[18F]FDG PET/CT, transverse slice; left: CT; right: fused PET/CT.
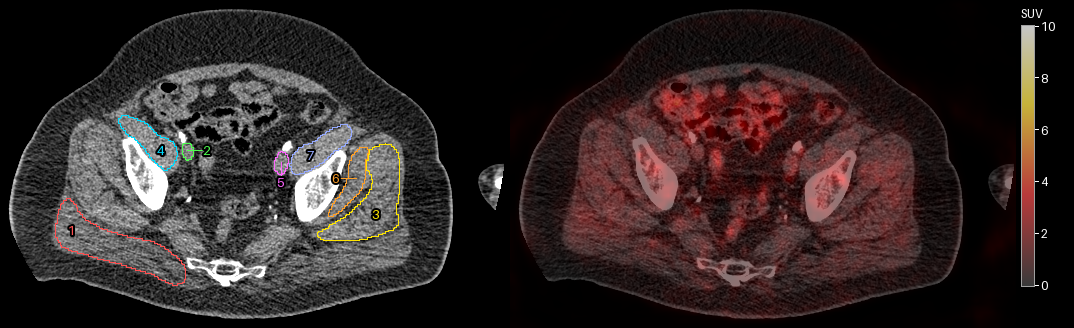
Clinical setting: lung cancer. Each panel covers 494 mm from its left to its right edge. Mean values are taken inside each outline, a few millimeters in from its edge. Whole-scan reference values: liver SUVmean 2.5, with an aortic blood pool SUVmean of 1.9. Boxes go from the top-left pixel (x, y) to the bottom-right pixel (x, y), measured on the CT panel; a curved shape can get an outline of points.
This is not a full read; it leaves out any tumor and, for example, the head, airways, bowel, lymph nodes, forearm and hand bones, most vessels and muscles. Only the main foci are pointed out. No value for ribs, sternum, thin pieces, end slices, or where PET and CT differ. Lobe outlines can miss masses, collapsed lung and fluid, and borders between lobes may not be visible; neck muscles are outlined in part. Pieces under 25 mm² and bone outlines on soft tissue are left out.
Pelvic level.
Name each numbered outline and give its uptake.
1: right gluteus maximus, SUVmean about 1.0
2: right external iliac vein
3: left gluteus medius, SUVmean about 1.3
4: right iliopsoas, SUVmean about 1.1
5: left external iliac vein, SUVmean about 1.9, below the liver
6: left gluteus minimus, SUVmean about 1.3
7: left iliopsoas, SUVmean about 1.2
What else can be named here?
Left external iliac artery: (283, 141) to (291, 151)
Right external iliac artery: (175, 132) to (185, 142)
Left gluteus maximus: (265, 226) to (407, 291); SUVmean about 0.8
Right gluteus medius: (69, 137) to (122, 222); SUVmean about 1.4
Right gluteus minimus: (98, 131) to (136, 202); SUVmean about 1.3
Left ilium: (295, 151) to (345, 221); SUVmean about 1.9
Right ilium: (123, 137) to (167, 210); SUVmean about 1.8
Sacrum: (187, 258) to (265, 285); SUVmean about 0.8